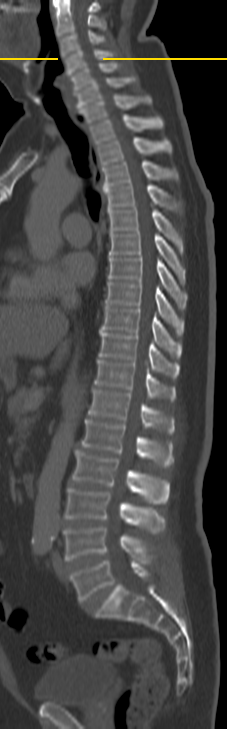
Sagittal CT along the spine; the yellow line, broken over the vertebra, marks the level of the next picture.
Level: C4.
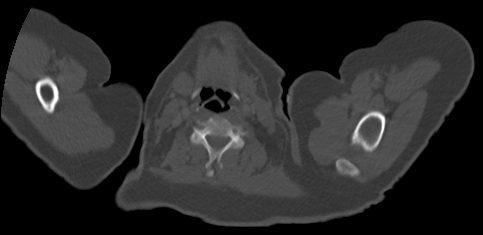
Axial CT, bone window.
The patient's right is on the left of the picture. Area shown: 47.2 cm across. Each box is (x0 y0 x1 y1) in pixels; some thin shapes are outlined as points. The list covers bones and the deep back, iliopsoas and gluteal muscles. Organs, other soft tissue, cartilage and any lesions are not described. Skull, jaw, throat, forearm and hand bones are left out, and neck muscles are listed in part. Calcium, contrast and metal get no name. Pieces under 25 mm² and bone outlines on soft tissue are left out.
Labeled structures:
- C4: outline 211,117 225,119 245,133 240,136 242,146 228,147 220,154 222,167 215,158 208,169 208,148 202,143 194,143 191,136 194,128 204,129 198,121 207,122
- Left humerus: (350 110 385 153)
- Right humerus: (35 76 58 113)
- Left scapula: (336 159 359 176)